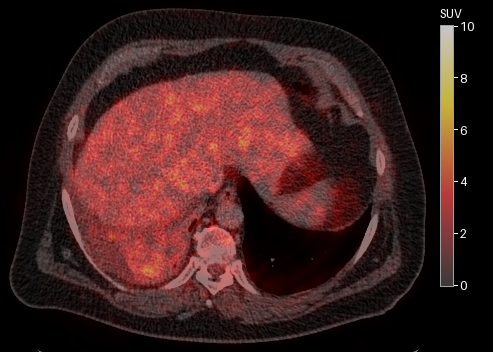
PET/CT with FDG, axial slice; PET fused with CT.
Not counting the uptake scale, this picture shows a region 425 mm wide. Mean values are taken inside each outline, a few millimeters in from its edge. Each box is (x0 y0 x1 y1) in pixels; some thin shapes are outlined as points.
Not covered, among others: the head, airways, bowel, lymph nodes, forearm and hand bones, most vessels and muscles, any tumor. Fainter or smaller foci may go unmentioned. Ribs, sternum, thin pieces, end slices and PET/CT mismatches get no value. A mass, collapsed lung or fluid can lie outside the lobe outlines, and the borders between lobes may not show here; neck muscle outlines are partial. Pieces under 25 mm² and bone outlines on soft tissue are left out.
Lower chest and upper abdomen.
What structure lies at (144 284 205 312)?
Right deep back muscles, SUVmean about 1.1.
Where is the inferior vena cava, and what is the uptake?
At (190 175 220 195); SUVmean about 2.9, similar to the liver.
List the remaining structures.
Spleen: (273 178 332 226); SUVmean about 1.7, below the liver
Aorta: (215 201 243 227); SUVmean about 1.3, below the liver
Vertebrae (parts of two levels): (194 227 235 256) and (198 266 209 276) and (221 269 232 277) and (196 275 232 294); SUVmean about 2.4
Left lower lobe: (238 179 369 294); SUVmean about 0.3, well below the liver
Left deep back muscles: (218 289 269 318); SUVmean about 1.1
Stomach: (286 152 300 164)
Right ribs: (67 115 77 137) and outline 63,188 65,188 68,195 72,217 77,228 78,240 82,247 76,240 64,211 and outline 192,257 196,258 197,267 191,276 180,285 162,288 185,269
Left ribs: (377 150 383 172) and (357 213 377 258) and outline 236,261 240,262 246,279 259,294 249,291 236,279 233,273
Liver: (75 70 305 227); SUVmean about 2.9